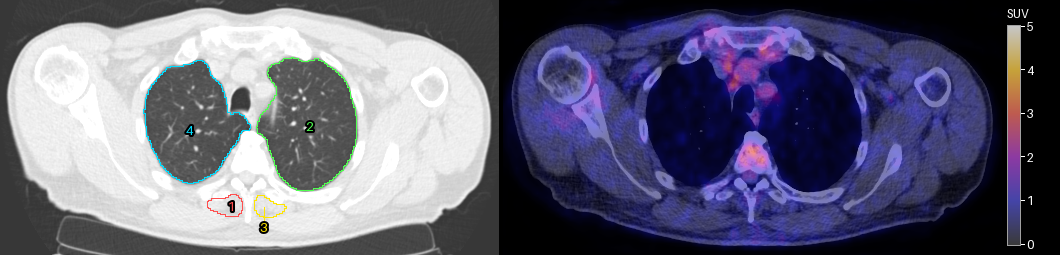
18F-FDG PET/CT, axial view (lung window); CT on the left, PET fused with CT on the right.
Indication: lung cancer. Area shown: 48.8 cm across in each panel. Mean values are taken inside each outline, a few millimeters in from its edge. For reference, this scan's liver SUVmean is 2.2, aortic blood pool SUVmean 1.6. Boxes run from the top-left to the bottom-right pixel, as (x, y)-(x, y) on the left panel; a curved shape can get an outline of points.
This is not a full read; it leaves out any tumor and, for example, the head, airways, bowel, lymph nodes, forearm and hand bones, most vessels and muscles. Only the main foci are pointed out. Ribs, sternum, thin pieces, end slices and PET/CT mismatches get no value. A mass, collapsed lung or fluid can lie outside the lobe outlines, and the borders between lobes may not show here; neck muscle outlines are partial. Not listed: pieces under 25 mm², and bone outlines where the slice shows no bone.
Thoracic level.
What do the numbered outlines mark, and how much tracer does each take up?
1: right paraspinal muscles, mean SUV 0.7
2: upper lobe of the left lung, mean SUV 0.5, well below the liver
3: left paraspinal muscles, mean SUV 0.7
4: upper lobe of the right lung, mean SUV 0.4, well below the liver
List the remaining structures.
Left clavicle: (263, 49)-(270, 54)
Right clavicle: (212, 37)-(222, 52)
Left humerus: (411, 66)-(447, 106); mean SUV 0.8
Right humerus: (35, 46)-(88, 104); mean SUV 0.6
Left scapula: outline (392, 142) (398, 147) (394, 169) (368, 194) (342, 208) (342, 203) (362, 196) (370, 188); mean SUV 0.9
Right scapula: outline (90, 84) (93, 84) (95, 88) (104, 133) (114, 159) (139, 186) (154, 191) (156, 197) (149, 196) (126, 178) (113, 161) (106, 146) (87, 133) (81, 121) (68, 107) (87, 90); mean SUV 1.1
Sternum: (217, 26)-(275, 50)
Vertebrae (parts of two levels): (231, 132)-(267, 173) and (231, 178)-(242, 187) and (251, 178)-(266, 190) and (231, 183)-(252, 220) and (214, 191)-(229, 197) and (267, 191)-(282, 202); mean SUV 2.2
Right ribs: (174, 38)-(200, 63) and (140, 67)-(156, 90) and (137, 120)-(144, 142) and (153, 172)-(172, 188) and (199, 178)-(225, 198)
Left ribs: (277, 28)-(310, 59) and (322, 52)-(341, 70) and (351, 89)-(363, 111) and (353, 141)-(363, 168) and outline (269, 169) (278, 182) (292, 190) (318, 192) (338, 189) (338, 193) (324, 202) (286, 198) (267, 180) (265, 174)